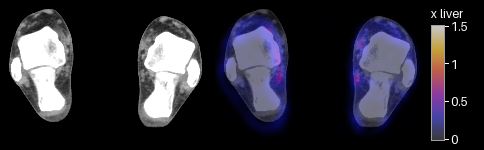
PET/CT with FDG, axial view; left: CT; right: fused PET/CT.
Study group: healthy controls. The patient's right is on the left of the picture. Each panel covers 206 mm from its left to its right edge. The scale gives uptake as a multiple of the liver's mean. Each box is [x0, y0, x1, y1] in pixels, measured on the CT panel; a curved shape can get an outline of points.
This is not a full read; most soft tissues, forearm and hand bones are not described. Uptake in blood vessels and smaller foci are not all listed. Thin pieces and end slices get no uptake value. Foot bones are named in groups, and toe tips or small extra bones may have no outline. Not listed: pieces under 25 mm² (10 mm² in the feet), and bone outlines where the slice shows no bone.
Ankle or foot level.
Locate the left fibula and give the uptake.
At [184, 59, 199, 85]; mean uptake 0.1 times the liver's.
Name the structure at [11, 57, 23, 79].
Right fibula.
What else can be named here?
Right tarsal bones: [18, 26, 64, 111]; mean uptake 0.1 times the liver's
Left tarsal bones: [144, 32, 193, 117]; mean uptake 0.1 times the liver's